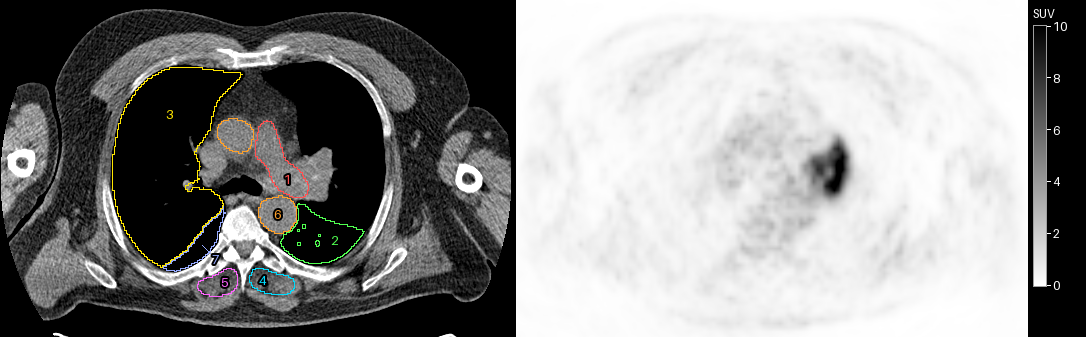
18F-FDG PET/CT, axial view; left: CT; right: PET, darker meaning more uptake.
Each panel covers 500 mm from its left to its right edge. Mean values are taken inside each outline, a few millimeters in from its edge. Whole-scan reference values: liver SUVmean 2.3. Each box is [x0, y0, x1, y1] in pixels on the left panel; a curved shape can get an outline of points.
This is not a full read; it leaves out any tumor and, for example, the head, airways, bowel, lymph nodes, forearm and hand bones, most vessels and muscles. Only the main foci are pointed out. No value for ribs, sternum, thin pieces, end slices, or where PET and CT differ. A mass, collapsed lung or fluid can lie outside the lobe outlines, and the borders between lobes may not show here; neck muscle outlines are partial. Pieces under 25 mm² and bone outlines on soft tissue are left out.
Thoracic level.
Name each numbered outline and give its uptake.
1: pulmonary artery, SUVmean about 1.6, below the liver
2: left lower lobe, SUVmean about 0.6, well below the liver
3: right upper lobe, SUVmean about 0.5, well below the liver
4: left deep back muscles, SUVmean about 0.5
5: right deep back muscles, SUVmean about 0.6
6: aorta, SUVmean about 2.0, similar to the liver
7: right lower lobe, SUVmean about 0.5, well below the liver
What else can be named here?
Left upper lobe: [266, 63, 384, 230]; SUVmean about 0.5, well below the liver
Left humerus: [455, 164, 482, 192]; SUVmean about 1.1
Right humerus: [8, 149, 34, 176]; SUVmean about 0.7
Left scapula: outline 399,247 406,251 404,258 372,285 364,288 363,284 386,266 392,253; SUVmean about 0.9
Right scapula: [86, 261, 115, 287]; SUVmean about 0.8
Sternum: [232, 50, 271, 67]
Vertebrae (parts of two levels): [223, 207, 262, 240] and [223, 246, 239, 259] and [251, 246, 263, 257] and [229, 258, 260, 283] and [264, 258, 282, 271] and [209, 261, 225, 274]
Right ribs: outline 172,58 176,63 149,74 131,93 135,80 144,71 155,63 171,60 and outline 104,186 110,194 126,251 118,243 107,222 104,211 and outline 221,234 225,247 200,276 195,274 166,285 141,270 176,274 191,268 213,250
Left ribs: outline 335,56 349,64 376,90 387,114 390,126 388,136 383,133 385,121 381,119 368,89 356,77 335,65 331,60 and outline 389,191 391,191 390,203 384,222 373,242 366,248 369,232 374,225 381,201 and outline 265,234 272,244 300,263 339,273 330,279 292,273 269,248 262,245
Increased uptake in the left lung field, in or next to the left upper lobe covers [289, 136, 334, 200] (peak over SUV 10, where the scale ends).